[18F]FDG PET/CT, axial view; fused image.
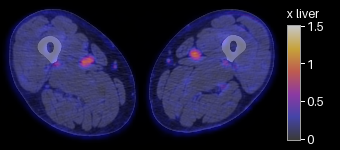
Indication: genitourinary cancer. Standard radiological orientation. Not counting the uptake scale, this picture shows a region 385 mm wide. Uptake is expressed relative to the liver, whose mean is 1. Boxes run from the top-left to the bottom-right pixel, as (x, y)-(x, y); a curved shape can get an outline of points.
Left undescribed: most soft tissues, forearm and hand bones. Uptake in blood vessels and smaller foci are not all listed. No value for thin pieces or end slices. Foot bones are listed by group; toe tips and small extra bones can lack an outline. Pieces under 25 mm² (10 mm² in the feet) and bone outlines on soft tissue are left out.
Thigh level.
| Structure | Location | Uptake |
|---|---|---|
| left femur | (222, 34)-(245, 61) | mean uptake 0.1 times the liver's |
| right femur | (38, 36)-(61, 62) | mean uptake 0.2 times the liver's |